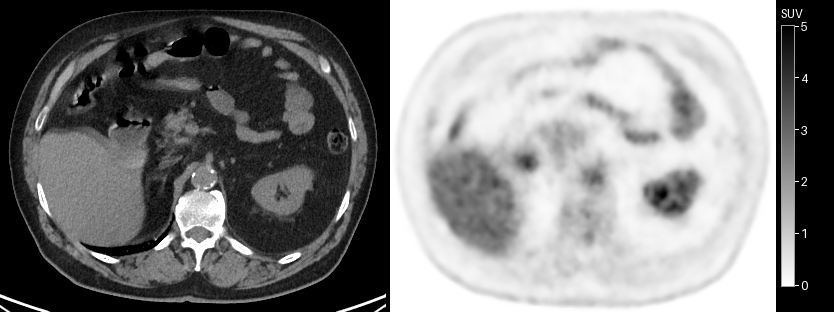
PET/CT with FDG, axial slice; CT on the left, PET in inverted gray scale on the right.
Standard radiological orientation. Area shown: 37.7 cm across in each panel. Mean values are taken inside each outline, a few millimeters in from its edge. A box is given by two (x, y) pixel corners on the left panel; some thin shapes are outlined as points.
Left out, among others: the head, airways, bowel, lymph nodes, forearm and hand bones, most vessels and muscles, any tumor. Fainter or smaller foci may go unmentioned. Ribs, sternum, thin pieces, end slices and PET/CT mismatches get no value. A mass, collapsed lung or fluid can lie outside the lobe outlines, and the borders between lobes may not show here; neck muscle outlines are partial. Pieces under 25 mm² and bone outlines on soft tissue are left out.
Abdomen.
[{"structure": "right adrenal gland", "location": "(154, 173)-(166, 189)"}, {"structure": "left kidney", "location": "(251, 166)-(312, 214)", "uptake": "SUVmean 3.2"}, {"structure": "liver", "location": "(39, 130)-(144, 245)", "uptake": "SUVmean 2.3"}, {"structure": "right lower lobe", "location": "(108, 247)-(143, 254) and (145, 235)-(164, 248)"}, {"structure": "pancreas", "location": "(165, 109)-(192, 143)", "uptake": "SUVmean 1.0"}, {"structure": "aorta", "location": "(191, 164)-(216, 188)", "uptake": "SUVmean 2.6"}, {"structure": "inferior vena cava", "location": "(160, 158)-(176, 166)"}, {"structure": "portal and splenic vein", "location": "(185, 124)-(199, 134)"}, {"structure": "left deep back muscles", "location": "(204, 251)-(269, 284)", "uptake": "SUVmean 0.8"}, {"structure": "right deep back muscles", "location": "(123, 251)-(191, 282)", "uptake": "SUVmean 0.8"}, {"structure": "vertebra", "location": "(176, 199)-(224, 270)", "uptake": "SUVmean 1.5"}, {"structure": "right ribs", "location": "(35, 108)-(46, 129) and (38, 184)-(49, 214) and (155, 235)-(173, 249) and (93, 253)-(117, 262)"}, {"structure": "left ribs", "location": "(350, 119)-(356, 140) and (337, 193)-(348, 219) and (222, 233)-(251, 253) and (279, 253)-(299, 263)"}]
Increased uptake in or close to the left kidney lies at (265, 188)-(277, 203) and (280, 204)-(286, 208); brightest of these: peak above SUV 5, the top of the scale.